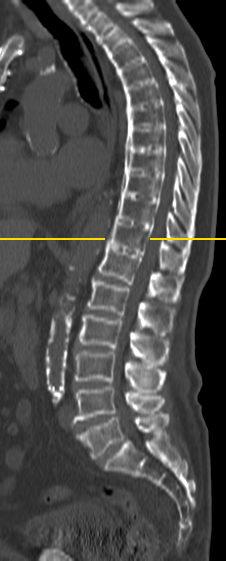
The yellow line on this side view shows where the following axial slice lies.
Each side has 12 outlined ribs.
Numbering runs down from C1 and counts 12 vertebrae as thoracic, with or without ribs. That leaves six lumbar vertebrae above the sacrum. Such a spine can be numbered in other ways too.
The line runs through the body of T12.
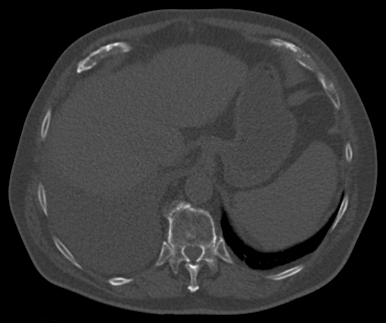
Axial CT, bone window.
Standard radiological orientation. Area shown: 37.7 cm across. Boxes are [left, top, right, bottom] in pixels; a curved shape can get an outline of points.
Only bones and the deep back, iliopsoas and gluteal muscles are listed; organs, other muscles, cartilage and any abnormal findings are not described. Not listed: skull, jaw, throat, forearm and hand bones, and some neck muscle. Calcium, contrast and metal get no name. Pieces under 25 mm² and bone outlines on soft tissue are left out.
| Structure | Location |
|---|---|
| part of T11 | [185, 263, 200, 292] |
| T12 vertebra | [168, 204, 217, 272] |
| left 8th rib | [320, 75, 339, 108] |
| left 9th rib | [346, 143, 351, 162] |
| left 10th rib | [332, 197, 346, 230] |
| left 11th rib | [266, 266, 302, 279] |
| left 12th rib | [215, 238, 231, 262] |
| right 8th rib | [41, 111, 49, 139] |
| right 9th rib | [38, 183, 46, 216] |
| right 10th rib | [53, 239, 82, 268] |
| right 11th rib | [109, 277, 133, 284] |
| right 12th rib | [157, 242, 170, 264] |
| left deep back muscles | [200, 266, 260, 294] |
| right deep back muscles | [134, 269, 185, 294] |